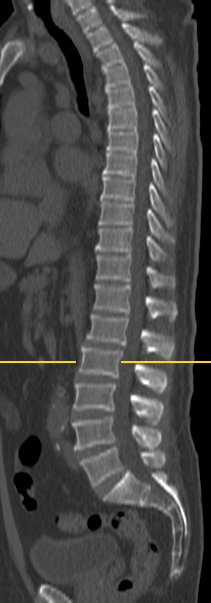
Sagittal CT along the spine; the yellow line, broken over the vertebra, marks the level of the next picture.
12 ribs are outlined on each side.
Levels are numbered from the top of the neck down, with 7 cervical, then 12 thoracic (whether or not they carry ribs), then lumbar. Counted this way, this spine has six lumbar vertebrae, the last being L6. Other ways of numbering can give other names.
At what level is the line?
The line runs through the body of L3.
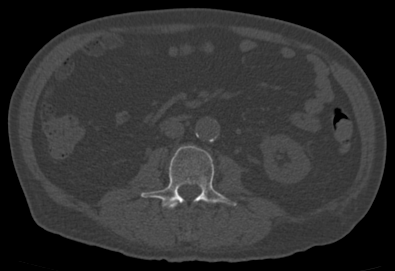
Transverse CT slice, bone window.
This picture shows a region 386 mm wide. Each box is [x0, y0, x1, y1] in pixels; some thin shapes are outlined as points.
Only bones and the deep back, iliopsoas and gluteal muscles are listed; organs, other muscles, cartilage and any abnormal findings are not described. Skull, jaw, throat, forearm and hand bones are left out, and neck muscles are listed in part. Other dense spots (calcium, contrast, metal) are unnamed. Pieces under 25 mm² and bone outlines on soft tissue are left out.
Structures:
L3: outline 188,145 209,153 213,165 210,184 217,193 235,204 226,201 208,203 204,199 193,201 202,192 196,183 177,187 176,192 184,201 174,199 170,206 169,203 164,206 158,196 141,195 164,190 170,184 171,159 179,148
Left paraspinal muscles: [196, 204, 266, 246]
Right paraspinal muscles: [104, 200, 184, 244]
Left psoas muscle: [219, 156, 241, 192]
Right psoas muscle: [136, 150, 164, 187]